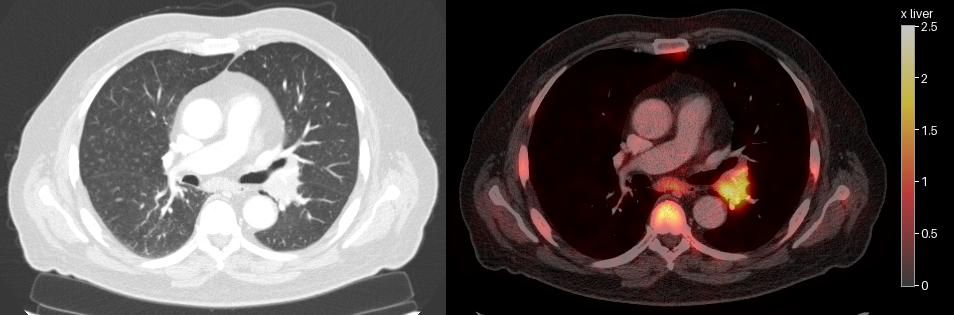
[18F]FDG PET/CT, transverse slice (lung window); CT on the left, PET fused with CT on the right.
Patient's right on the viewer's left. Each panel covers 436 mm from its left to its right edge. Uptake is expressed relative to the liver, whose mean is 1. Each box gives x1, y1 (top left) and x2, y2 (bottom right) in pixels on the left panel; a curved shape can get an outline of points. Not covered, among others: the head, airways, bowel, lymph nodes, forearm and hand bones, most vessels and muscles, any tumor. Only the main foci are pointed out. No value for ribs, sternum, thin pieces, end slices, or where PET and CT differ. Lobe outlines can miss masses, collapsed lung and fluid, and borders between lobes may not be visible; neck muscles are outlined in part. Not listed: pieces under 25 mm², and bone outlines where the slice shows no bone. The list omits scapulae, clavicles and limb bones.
The slice passes through the chest.
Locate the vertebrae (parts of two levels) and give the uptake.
At x1=201 y1=200 x2=237 y2=234 and x1=201 y1=239 x2=217 y2=250 and x1=225 y1=239 x2=238 y2=248 and x1=199 y1=245 x2=238 y2=262; mean uptake 1.5 times the liver's.
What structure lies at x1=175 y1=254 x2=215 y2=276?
Right deep back muscles, mean uptake 0.2 times the liver's.
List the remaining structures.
Right ribs: x1=79 y1=68 x2=115 y2=117 and x1=70 y1=148 x2=78 y2=187 and outline 82,211 86,211 95,220 100,228 101,239 107,245 98,241 88,230 82,219 and outline 198,228 202,238 183,258 163,266 147,264 179,251 194,238
Right lower lobe: x1=85 y1=174 x2=209 y2=258; mean uptake 0.1 times the liver's
Left ribs: x1=332 y1=63 x2=363 y2=111 and x1=361 y1=142 x2=369 y2=181 and outline 356,200 358,202 357,210 351,222 338,238 330,242 338,233 341,218 and outline 239,230 243,238 251,244 269,252 290,256 273,259 249,250 238,239
Right upper lobe: x1=79 y1=49 x2=232 y2=185; mean uptake 0.1 times the liver's
Sternum: x1=203 y1=38 x2=237 y2=53
Left upper lobe: x1=228 y1=41 x2=358 y2=196; mean uptake 0.1 times the liver's
Left lower lobe: x1=255 y1=183 x2=347 y2=250; mean uptake 0.1 times the liver's
Left deep back muscles: x1=227 y1=252 x2=270 y2=273; mean uptake 0.2 times the liver's
Aorta: x1=182 y1=100 x2=218 y2=137 and x1=242 y1=195 x2=275 y2=228; mean uptake 0.4 times the liver's
Pulmonary artery: x1=178 y1=97 x2=257 y2=173 and x1=282 y1=168 x2=297 y2=193; mean uptake 0.4 times the liver's
A focus of increased uptake lies in the chest, left of the midline, next to the left lower lobe and the pulmonary artery, at x1=269 y1=183 x2=297 y2=206; peak uptake 2.1 times the liver's mean.